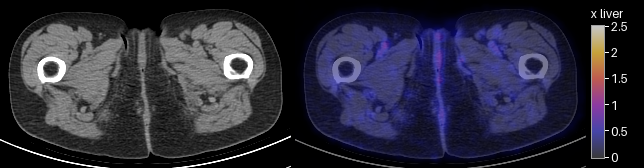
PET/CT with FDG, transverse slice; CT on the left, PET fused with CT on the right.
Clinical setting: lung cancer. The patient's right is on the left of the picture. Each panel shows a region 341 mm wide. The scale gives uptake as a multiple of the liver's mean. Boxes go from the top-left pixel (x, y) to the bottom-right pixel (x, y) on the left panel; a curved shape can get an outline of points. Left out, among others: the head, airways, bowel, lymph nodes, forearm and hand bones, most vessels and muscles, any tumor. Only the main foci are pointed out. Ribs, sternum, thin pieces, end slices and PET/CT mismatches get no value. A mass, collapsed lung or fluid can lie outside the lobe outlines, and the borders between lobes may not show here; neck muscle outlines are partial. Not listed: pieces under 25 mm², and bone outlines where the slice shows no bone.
Level of the upper thighs, below the pelvic bones.
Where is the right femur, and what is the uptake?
At (37, 56) to (65, 82); mean uptake 0.2 times the liver's.
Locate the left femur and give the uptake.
At (223, 53) to (252, 79); mean uptake 0.2 times the liver's.
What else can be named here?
Left gluteus maximus: (197, 88) to (249, 132); mean uptake 0.2 times the liver's
Right gluteus maximus: (46, 92) to (98, 136); mean uptake 0.3 times the liver's